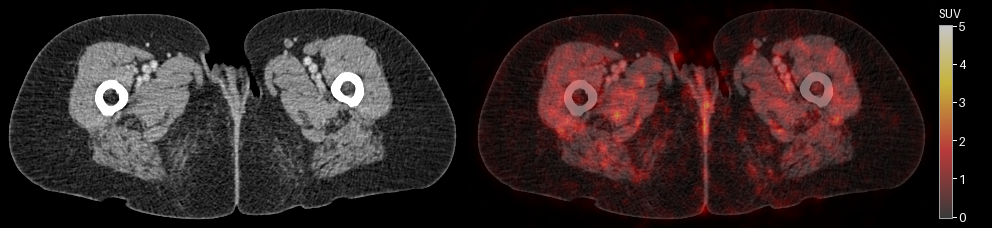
18F-FDG PET/CT, axial slice; left: CT; right: fused PET/CT.
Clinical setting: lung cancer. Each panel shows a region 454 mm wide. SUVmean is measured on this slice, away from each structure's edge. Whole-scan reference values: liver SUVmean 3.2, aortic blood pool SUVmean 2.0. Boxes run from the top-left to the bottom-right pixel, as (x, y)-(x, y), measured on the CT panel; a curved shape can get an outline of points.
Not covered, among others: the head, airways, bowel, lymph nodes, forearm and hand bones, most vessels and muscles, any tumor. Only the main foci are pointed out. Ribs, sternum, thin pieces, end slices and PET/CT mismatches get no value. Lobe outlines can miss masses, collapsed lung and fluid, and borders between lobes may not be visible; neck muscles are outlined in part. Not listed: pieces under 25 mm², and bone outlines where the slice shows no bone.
Upper thighs.
Outlined structures:
Left gluteus maximus: (318, 120)-(375, 173); SUVmean 0.7
Right gluteus maximus: (96, 131)-(160, 176); SUVmean 0.9
Left femur: (331, 72)-(363, 106); SUVmean 0.7
Right femur: (95, 80)-(127, 115); SUVmean 0.8